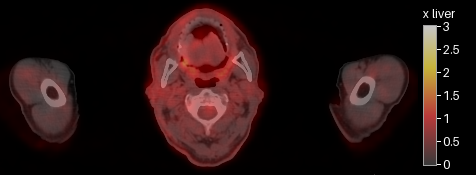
FDG PET/CT, transverse slice; fused image.
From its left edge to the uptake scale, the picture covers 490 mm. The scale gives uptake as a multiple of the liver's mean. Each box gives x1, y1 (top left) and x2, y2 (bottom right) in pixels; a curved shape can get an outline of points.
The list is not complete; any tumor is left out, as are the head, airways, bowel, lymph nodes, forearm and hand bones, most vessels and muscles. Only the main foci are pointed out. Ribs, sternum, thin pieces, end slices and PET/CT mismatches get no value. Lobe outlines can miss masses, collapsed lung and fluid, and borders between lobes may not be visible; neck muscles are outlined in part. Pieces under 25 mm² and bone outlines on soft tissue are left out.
Level of the upper cervical spine.
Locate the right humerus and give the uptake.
At x1=41 y1=79 x2=65 y2=106; mean uptake 0.3 times the liver's.
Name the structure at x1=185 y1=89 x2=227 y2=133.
Cervical vertebra, mean uptake 0.6 times the liver's.
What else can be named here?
Left humerus: x1=351 y1=76 x2=374 y2=104; mean uptake 0.2 times the liver's